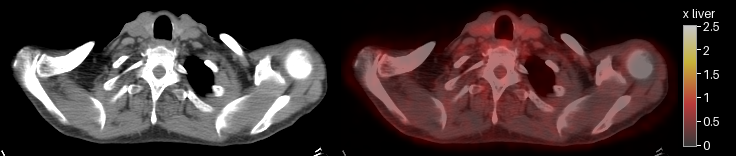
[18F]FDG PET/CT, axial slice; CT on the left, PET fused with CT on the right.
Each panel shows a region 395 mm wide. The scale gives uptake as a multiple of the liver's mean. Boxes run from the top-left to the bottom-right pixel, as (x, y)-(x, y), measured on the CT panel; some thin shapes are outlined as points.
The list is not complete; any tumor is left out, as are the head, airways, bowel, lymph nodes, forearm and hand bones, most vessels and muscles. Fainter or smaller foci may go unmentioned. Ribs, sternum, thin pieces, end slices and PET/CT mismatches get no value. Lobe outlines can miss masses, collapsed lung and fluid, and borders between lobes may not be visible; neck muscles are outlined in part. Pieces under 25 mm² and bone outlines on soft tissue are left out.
Lower neck and top of the chest.
Anatomy and uptake:
- Left upper lobe: (185, 57)-(211, 93)
- Left thyroid lobe: (173, 23)-(182, 37)
- Right thyroid lobe: (146, 21)-(152, 35)
- Left deep back muscles: (158, 90)-(182, 122); mean uptake 0.4 times the liver's
- Right deep back muscles: (128, 81)-(149, 120); mean uptake 0.4 times the liver's
- Left clavicle: (221, 35)-(241, 54)
- Right clavicle: (36, 45)-(91, 75); mean uptake 0.4 times the liver's
- Left humerus: (285, 51)-(311, 79); mean uptake 0.1 times the liver's
- Left scapula: (255, 57)-(285, 84) and outline (281, 96) (289, 96) (288, 102) (273, 116) (264, 129) (253, 131) (276, 99) and (216, 100)-(241, 129); mean uptake 0.4 times the liver's
- Right scapula: outline (35, 56) (35, 77) (61, 116) (33, 93) (27, 84) (26, 65) (28, 60) and (95, 101)-(105, 124)
- Vertebrae (parts of three levels): (147, 46)-(174, 63) and outline (148, 61) (156, 63) (151, 73) (157, 80) (166, 74) (163, 65) (170, 63) (180, 77) (178, 81) (168, 84) (155, 101) (148, 82) (135, 75) and (128, 85)-(140, 93) and (174, 89)-(185, 99) and (151, 110)-(155, 123); mean uptake 0.5 times the liver's
- Right ribs: (113, 56)-(127, 67) and (124, 60)-(142, 72) and (104, 76)-(119, 89) and (114, 87)-(127, 99)
- Left ribs: (204, 61)-(216, 71) and (176, 64)-(186, 72) and (212, 86)-(222, 96) and (188, 93)-(211, 110)